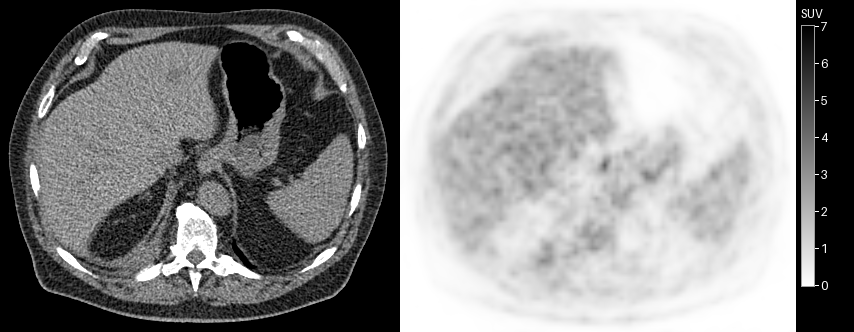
PET/CT with FDG, axial view; left: CT; right: PET, darker meaning more uptake.
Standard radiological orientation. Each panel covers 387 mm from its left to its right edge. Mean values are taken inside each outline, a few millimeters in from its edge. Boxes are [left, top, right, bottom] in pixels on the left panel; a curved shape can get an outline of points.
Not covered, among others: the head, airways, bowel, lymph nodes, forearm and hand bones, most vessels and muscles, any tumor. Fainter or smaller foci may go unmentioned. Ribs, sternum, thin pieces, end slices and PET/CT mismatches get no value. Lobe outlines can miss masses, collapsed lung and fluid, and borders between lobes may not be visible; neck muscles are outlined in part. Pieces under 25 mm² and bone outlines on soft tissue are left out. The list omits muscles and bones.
The slice passes through the abdomen.
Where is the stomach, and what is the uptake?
At [215, 39, 285, 177]; SUVmean 0.5, well below the liver.
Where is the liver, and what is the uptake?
At [36, 41, 219, 255]; SUVmean 2.1.
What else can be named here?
Left lower lobe: [233, 244, 249, 266]
Spleen: [267, 133, 353, 242]; SUVmean 1.7, below the liver
Inferior vena cava: [153, 146, 182, 168]; SUVmean 1.9, similar to the liver
Aorta: [198, 181, 229, 215]; SUVmean 2.0, similar to the liver